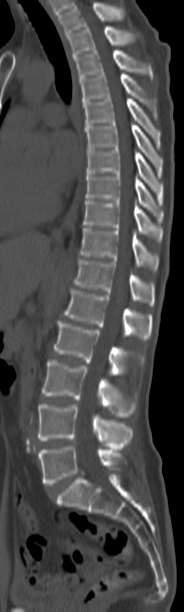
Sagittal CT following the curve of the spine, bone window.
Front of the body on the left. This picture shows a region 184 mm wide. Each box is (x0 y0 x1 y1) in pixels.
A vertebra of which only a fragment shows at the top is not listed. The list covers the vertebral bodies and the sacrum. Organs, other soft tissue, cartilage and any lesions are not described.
Vertebral bodies, top to bottom:
T1: (52 0 70 11) (cut by the top edge)
T2: (60 10 83 29)
T3: (70 32 93 53)
T4: (76 54 101 75)
T5: (81 77 107 100)
T6: (85 101 113 124)
T7: (87 126 117 146)
T8: (88 152 119 173)
T9: (87 177 119 197)
T10: (84 201 119 224)
T11: (81 228 117 255)
T12: (76 261 113 287)
L1: (67 291 107 323)
L2: (55 324 98 358)
L3: (44 360 86 396)
L4: (39 405 77 439)
L5: (39 447 76 482)
Sacrum and coccyx: (57 474 167 602)